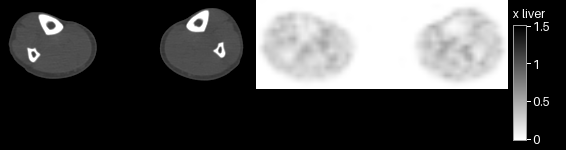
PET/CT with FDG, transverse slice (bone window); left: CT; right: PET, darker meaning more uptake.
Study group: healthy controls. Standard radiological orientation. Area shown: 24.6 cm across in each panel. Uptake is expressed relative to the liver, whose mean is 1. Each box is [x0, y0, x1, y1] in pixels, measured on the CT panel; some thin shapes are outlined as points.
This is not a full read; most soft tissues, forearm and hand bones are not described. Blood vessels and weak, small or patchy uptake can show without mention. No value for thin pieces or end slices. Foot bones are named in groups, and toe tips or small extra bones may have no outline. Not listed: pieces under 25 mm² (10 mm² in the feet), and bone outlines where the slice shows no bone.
The slice passes through the lower legs.
| Structure | Location | Uptake |
|---|---|---|
| left fibula | [213, 42, 225, 57] | - |
| right fibula | [27, 47, 40, 62] | - |
| left tibia | [186, 9, 209, 33] | mean uptake 0.1 times the liver's |
| right tibia | [38, 13, 63, 35] | mean uptake 0.1 times the liver's |